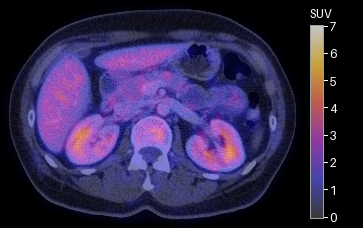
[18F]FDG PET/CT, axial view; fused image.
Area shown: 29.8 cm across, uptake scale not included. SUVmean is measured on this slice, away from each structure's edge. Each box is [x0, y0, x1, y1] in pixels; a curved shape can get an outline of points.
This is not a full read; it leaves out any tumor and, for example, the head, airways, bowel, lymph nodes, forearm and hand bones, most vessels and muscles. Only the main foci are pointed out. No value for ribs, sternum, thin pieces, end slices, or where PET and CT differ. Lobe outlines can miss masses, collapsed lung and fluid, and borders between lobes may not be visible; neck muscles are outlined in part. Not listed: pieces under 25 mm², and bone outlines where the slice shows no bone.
Abdomen.
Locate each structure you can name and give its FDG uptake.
[{"structure": "gallbladder", "location": "[78, 50, 89, 58]"}, {"structure": "left kidney", "location": "[185, 119, 244, 170]", "uptake": "SUVmean about 3.1"}, {"structure": "right kidney", "location": "[67, 114, 118, 164]", "uptake": "SUVmean about 3.1"}, {"structure": "liver", "location": "[36, 53, 92, 153] and [95, 42, 191, 72]", "uptake": "SUVmean about 2.6"}, {"structure": "pancreas", "location": "[118, 70, 186, 98]", "uptake": "SUVmean about 2.1"}, {"structure": "spleen", "location": "[252, 127, 263, 150]"}, {"structure": "stomach", "location": "[162, 42, 220, 78] and [115, 71, 123, 76]", "uptake": "SUVmean about 0.8"}, {"structure": "aorta", "location": "[158, 102, 169, 115]"}, {"structure": "inferior vena cava", "location": "[113, 99, 140, 115]", "uptake": "SUVmean about 1.9"}, {"structure": "portal and splenic vein", "location": "[142, 80, 166, 95]"}, {"structure": "left deep back muscles", "location": "[156, 167, 211, 203]", "uptake": "SUVmean about 0.7"}, {"structure": "right deep back muscles", "location": "[81, 167, 141, 200]", "uptake": "SUVmean about 0.7"}, {"structure": "left psoas", "location": "[175, 130, 181, 153]"}, {"structure": "right psoas", "location": "[119, 133, 127, 152]"}, {"structure": "vertebrae (parts of two levels)", "location": "[132, 116, 171, 172] and [128, 153, 140, 169] and [135, 159, 146, 169] and [153, 162, 161, 169] and [142, 177, 152, 189]", "uptake": "SUVmean about 2.7"}, {"structure": "right ribs", "location": "[28, 111, 34, 126] and [45, 156, 55, 166] and [82, 170, 95, 173]"}, {"structure": "left ribs", "location": "[270, 116, 275, 129] and [242, 162, 254, 173] and [202, 174, 217, 178]"}]
Increased uptake in or close to the left kidney lies at [227, 146, 234, 157]; peak SUV 4.7 in this picture. On PET there is increased uptake at [76, 130, 87, 142], in or next to the right kidney (peak SUV 4.8 in this picture).